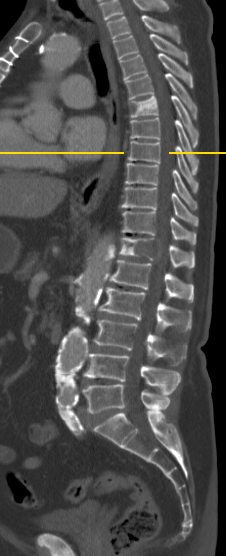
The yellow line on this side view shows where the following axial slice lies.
The line runs through the body of T8.
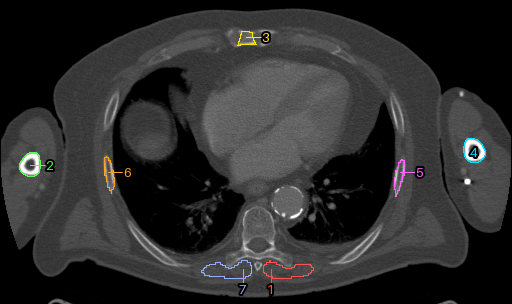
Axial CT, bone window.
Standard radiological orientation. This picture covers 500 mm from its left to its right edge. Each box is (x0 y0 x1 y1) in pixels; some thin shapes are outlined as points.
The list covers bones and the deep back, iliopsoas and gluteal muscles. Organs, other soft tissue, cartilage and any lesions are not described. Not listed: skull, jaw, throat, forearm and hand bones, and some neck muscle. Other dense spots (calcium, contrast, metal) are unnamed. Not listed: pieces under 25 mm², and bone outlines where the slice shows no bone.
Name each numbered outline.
1: left paraspinal muscles
2: right humerus
3: sternum
4: left humerus
5: left rib 7
6: right rib 7
7: right paraspinal muscles
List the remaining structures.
Part of T7: (254 260 262 270)
T8: (226 207 291 266)
Left rib 5: (334 46 356 62)
Left rib 6: (391 96 404 135)
Left rib 8: outline 378,227 380,227 376,238 359,256 347,263 330,263 353,250
Right rib 5: (147 50 168 64)
Right rib 6: (103 94 117 130)
Right rib 8: outline 129,223 166,256 176,260 178,264 190,266 172,266 163,263 138,241